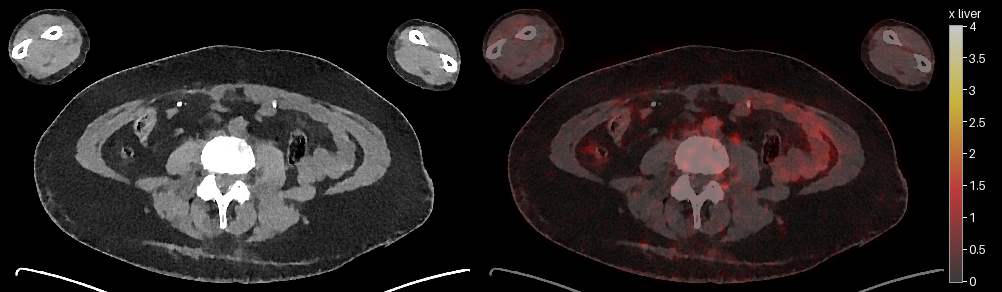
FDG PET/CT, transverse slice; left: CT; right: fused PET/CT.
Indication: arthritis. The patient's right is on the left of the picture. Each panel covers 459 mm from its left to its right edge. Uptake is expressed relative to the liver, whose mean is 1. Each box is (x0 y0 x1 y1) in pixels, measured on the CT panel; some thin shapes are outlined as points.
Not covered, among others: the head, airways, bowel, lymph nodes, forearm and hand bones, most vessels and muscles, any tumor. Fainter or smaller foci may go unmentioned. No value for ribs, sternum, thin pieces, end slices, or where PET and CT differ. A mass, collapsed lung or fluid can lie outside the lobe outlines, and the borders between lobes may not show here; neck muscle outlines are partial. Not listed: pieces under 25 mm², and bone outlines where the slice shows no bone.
Abdominal level.
| Structure | Location | Uptake |
|---|---|---|
| aorta | (228 117 245 133) | - |
| left paraspinal muscles | (231 194 295 239) | about 0.2 x liver |
| right paraspinal muscles | (156 189 215 236) | about 0.2 x liver |
| left psoas muscle | (256 143 284 183) | about 0.2 x liver |
| right psoas muscle | (168 140 200 174) | about 0.2 x liver |
| vertebrae (parts of two levels) | (202 137 253 173) and (196 176 213 198) and outline 211,182 215,183 220,196 224,197 234,185 244,199 242,202 231,199 225,206 225,227 220,227 216,200 203,199 and (235 182 248 199) | about 0.2 x liver |